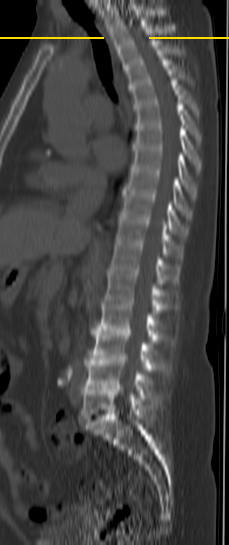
The yellow line on this side view shows where the following axial slice lies.
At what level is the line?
The line runs through the body of T2.
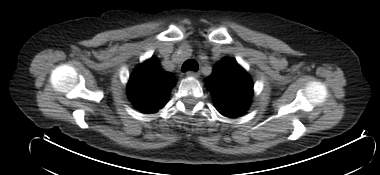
Transverse CT slice, soft-tissue window.
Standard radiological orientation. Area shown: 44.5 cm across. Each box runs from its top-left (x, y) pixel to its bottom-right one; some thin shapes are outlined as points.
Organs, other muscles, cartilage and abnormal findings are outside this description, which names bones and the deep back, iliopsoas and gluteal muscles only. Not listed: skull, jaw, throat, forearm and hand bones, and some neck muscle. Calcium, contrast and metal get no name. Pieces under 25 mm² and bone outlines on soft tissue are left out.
| Structure | Location |
|---|---|
| T2 vertebra | (177, 78) to (202, 96) and (191, 108) to (198, 114) |
| part of T3 | (163, 102) to (183, 118) and (195, 102) to (213, 120) |
| left 1st rib | (236, 57) to (248, 70) |
| left 2nd rib | (254, 82) to (261, 94) |
| left 3rd rib | outline (209, 105) (222, 116) (233, 121) (252, 112) (254, 113) (249, 119) (241, 123) (222, 121) (215, 118) |
| right 1st rib | (140, 50) to (151, 62) |
| right 2nd rib | (120, 68) to (128, 84) |
| right 3rd rib | outline (175, 96) (176, 99) (174, 102) (162, 115) (158, 115) (150, 120) (138, 119) (127, 110) (129, 108) (141, 114) (154, 115) |
| left clavicle | (209, 29) to (232, 43) |
| right clavicle | (156, 26) to (182, 41) |
| left humerus | (301, 79) to (328, 108) |
| right humerus | (49, 63) to (80, 96) |
| left scapula | (278, 90) to (311, 115) and (290, 118) to (307, 138) |
| right scapula | (68, 76) to (102, 100) and (72, 110) to (86, 127) |
| left deep back muscles | (193, 116) to (216, 135) |
| right deep back muscles | (160, 113) to (185, 134) |